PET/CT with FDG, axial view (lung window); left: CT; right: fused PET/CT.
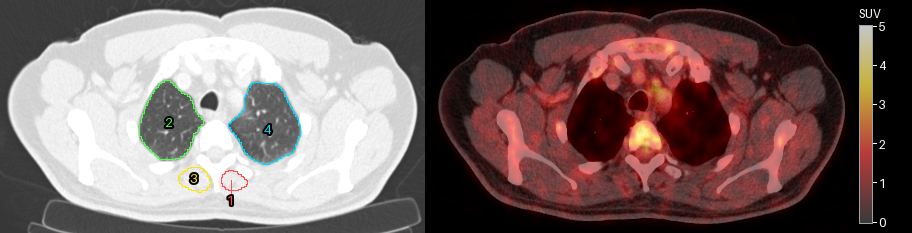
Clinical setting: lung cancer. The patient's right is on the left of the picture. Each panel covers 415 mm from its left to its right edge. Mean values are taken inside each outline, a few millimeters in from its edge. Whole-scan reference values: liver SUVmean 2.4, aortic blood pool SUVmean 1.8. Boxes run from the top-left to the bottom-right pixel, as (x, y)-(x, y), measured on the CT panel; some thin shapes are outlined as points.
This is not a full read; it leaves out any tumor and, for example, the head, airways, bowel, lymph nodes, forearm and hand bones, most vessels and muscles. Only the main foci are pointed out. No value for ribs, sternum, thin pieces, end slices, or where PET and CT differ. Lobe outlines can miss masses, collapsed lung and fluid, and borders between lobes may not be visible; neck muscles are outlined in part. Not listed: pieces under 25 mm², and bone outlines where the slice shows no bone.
Thoracic level.
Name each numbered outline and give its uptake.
1: left deep back muscles, SUVmean 0.9
2: right upper lobe, SUVmean 0.5, well below the liver
3: right deep back muscles, SUVmean 0.9
4: left upper lobe, SUVmean 0.7, well below the liver
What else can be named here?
Left clavicle: (238, 56)-(254, 74)
Right clavicle: (184, 55)-(200, 71)
Left scapula: outline (356, 120) (366, 126) (366, 131) (354, 147) (348, 172) (351, 188) (340, 192) (339, 173) (329, 168) (314, 173) (289, 192) (288, 187) (299, 178) (342, 153) (347, 128); SUVmean 1.4
Right scapula: outline (74, 110) (81, 110) (88, 116) (99, 148) (123, 162) (147, 183) (147, 187) (144, 188) (120, 164) (100, 157) (90, 162) (92, 182) (88, 184) (80, 180) (80, 141) (68, 123) (68, 115); SUVmean 1.6
Sternum: (188, 37)-(248, 59)
Vertebrae (parts of two levels): (201, 120)-(230, 149) and (225, 154)-(233, 158) and outline (199, 156) (206, 157) (210, 163) (233, 159) (229, 166) (218, 174) (218, 189) (214, 189) (216, 185) (211, 174) (196, 159) and (238, 167)-(250, 176); SUVmean 3.1
Right ribs: outline (171, 51) (177, 51) (175, 53) (177, 54) (175, 56) (177, 67) (169, 76) (156, 82) (148, 93) (154, 77) (161, 69) (162, 60) and (128, 123)-(136, 141) and (150, 162)-(172, 172)
Left ribs: (261, 53)-(280, 82) and (301, 114)-(309, 133) and (235, 152)-(247, 163) and (285, 156)-(303, 170)